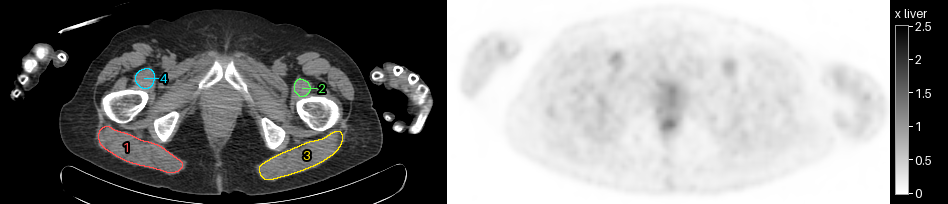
[18F]FDG PET/CT, axial view; left: CT; right: PET, darker meaning more uptake.
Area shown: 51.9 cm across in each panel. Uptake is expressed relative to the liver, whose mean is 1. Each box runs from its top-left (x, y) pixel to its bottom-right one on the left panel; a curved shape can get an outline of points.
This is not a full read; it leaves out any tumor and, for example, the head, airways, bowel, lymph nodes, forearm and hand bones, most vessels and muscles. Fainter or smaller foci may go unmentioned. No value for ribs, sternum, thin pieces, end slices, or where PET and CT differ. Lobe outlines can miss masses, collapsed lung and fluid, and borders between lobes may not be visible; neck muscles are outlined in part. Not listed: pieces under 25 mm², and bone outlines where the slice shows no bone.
Pelvis.
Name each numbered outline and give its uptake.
1: right gluteus maximus, mean uptake 0.3 times the liver's
2: left iliopsoas, mean uptake 0.3 times the liver's
3: left gluteus maximus, mean uptake 0.2 times the liver's
4: right iliopsoas, mean uptake 0.4 times the liver's
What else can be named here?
Left ischium: (261, 118) to (284, 149); mean uptake 0.3 times the liver's
Left pubic bone: (225, 61) to (247, 96); mean uptake 0.4 times the liver's
Right ischium: (154, 112) to (178, 141); mean uptake 0.4 times the liver's
Right pubic bone: (199, 60) to (222, 89); mean uptake 0.5 times the liver's
Left femur: (296, 96) to (338, 130); mean uptake 0.3 times the liver's
Right femur: (103, 89) to (148, 123); mean uptake 0.4 times the liver's